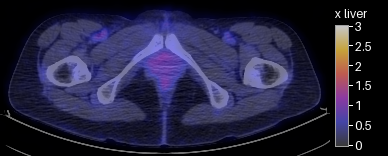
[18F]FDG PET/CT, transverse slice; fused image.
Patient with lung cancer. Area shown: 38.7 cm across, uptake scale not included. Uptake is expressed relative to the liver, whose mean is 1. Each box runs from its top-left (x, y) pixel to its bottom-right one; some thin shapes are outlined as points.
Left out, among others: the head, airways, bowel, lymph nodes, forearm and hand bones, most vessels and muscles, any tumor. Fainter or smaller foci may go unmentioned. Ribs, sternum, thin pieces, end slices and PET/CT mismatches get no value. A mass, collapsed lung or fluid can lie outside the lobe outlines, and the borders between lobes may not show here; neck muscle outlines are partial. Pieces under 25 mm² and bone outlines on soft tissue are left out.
The slice passes through the pelvis.
Outlined structures:
- Left gluteus maximus: (184, 92) to (278, 125); mean uptake 0.2 times the liver's
- Right gluteus maximus: (46, 89) to (142, 120); mean uptake 0.2 times the liver's
- Left iliopsoas: (240, 45) to (255, 59)
- Right iliopsoas: (77, 49) to (85, 56)
- Left ischium and pubic bone: outline (168, 33) (176, 37) (207, 79) (226, 91) (228, 97) (224, 106) (217, 108) (212, 105) (203, 81) (184, 60) (166, 47); mean uptake 0.4 times the liver's
- Right ischium and pubic bone: outline (156, 34) (162, 36) (162, 47) (141, 58) (120, 78) (111, 102) (100, 102) (98, 89) (116, 77); mean uptake 0.3 times the liver's
- Left femur: (244, 57) to (287, 88); mean uptake 0.3 times the liver's
- Right femur: (46, 55) to (89, 86); mean uptake 0.3 times the liver's